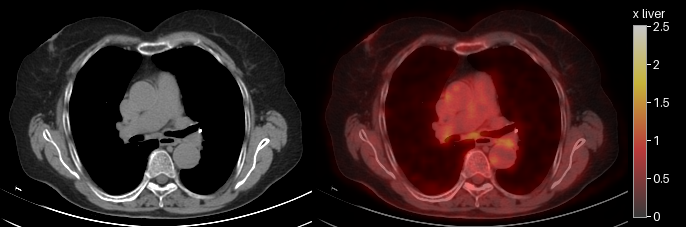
PET/CT with FDG, transverse slice; CT on the left, PET fused with CT on the right.
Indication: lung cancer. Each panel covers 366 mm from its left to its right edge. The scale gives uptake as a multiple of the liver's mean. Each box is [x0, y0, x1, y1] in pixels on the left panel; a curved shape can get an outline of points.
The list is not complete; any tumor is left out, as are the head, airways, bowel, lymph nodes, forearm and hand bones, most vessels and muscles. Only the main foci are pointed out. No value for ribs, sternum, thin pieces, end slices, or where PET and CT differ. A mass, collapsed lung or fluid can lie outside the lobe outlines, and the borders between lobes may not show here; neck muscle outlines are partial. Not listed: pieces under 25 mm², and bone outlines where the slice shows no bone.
Chest.
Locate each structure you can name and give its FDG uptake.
On this slice:
- Lower lobe of the left lung: [181, 148, 235, 193]; about 0.3 x liver
- Lower lobe of the right lung: [97, 140, 158, 193]; about 0.4 x liver
- Upper lobe of the left lung: [152, 48, 244, 161]; about 0.3 x liver
- Upper lobe of the right lung: [69, 47, 140, 183]; about 0.3 x liver
- Aorta: [173, 141, 199, 169] and [129, 81, 155, 108]; about 0.8 x liver
- Pulmonary artery: [124, 75, 180, 134] and [191, 135, 199, 142]; about 0.8 x liver
- Left paraspinal muscles: [165, 192, 191, 207]; about 0.5 x liver
- Right paraspinal muscles: [134, 192, 156, 207]; about 0.5 x liver
- Left scapula: [236, 139, 268, 187]
- Right scapula: [43, 130, 78, 177]
- Sternum: [138, 42, 168, 54]
- Vertebra: [148, 151, 174, 177] and [147, 185, 176, 198]; about 0.7 x liver
- Right ribs: [65, 83, 71, 102] and [63, 115, 69, 133] and [71, 147, 80, 169] and outline 146,174 148,180 145,187 131,200 108,200 101,198 95,192 110,196 128,194 141,184
- Left ribs: [209, 50, 220, 61] and [238, 81, 247, 98] and [237, 148, 244, 175]